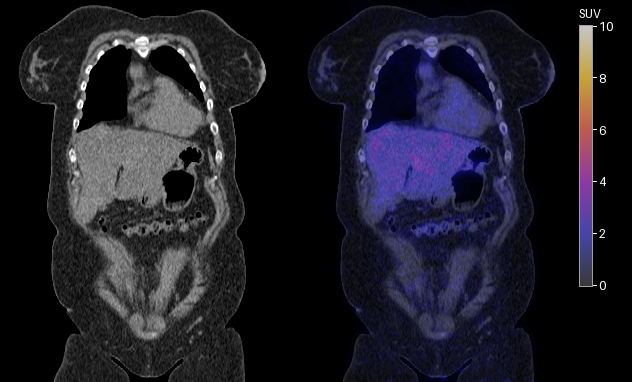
[18F]FDG PET/CT, coronal view; CT on the left, PET fused with CT on the right.
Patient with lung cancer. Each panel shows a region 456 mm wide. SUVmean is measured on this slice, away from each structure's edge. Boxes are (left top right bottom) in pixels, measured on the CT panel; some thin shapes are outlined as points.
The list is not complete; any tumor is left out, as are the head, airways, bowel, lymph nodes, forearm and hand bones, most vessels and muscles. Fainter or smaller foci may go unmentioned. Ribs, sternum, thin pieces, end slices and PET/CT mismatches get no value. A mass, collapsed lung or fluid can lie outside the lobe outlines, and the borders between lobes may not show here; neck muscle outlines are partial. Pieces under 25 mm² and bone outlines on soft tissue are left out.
The plane lies in the front part of the trunk.
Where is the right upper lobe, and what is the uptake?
At (86 47 129 89); SUVmean 0.6.
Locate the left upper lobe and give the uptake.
At (150 47 202 100); SUVmean 0.5.
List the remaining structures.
Left ribs: (178 49 183 55) and (190 64 194 72) and (200 82 204 91) and (207 99 212 109) and (211 122 216 132) and (215 150 221 158)
Liver: (76 124 188 222); SUVmean 2.2
Stomach: (135 144 203 211); SUVmean 0.8
Right atrium: (128 90 134 109)
Right ventricle: (140 79 196 134); SUVmean 1.5
Myocardium: (182 103 202 123)
Aorta: (129 66 141 80)
Right ribs: (112 39 116 44) and (97 51 103 59) and (85 66 91 74) and (81 82 85 89) and (78 101 82 108) and (73 118 78 128) and (69 148 75 160)
Gallbladder: (97 204 106 211)
Sternum: (135 36 149 55)
Right middle lobe: (78 88 125 128); SUVmean 0.5